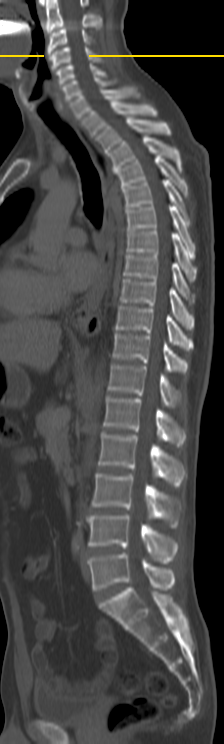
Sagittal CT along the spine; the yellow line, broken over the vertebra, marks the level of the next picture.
The line crosses the C4 vertebral body.
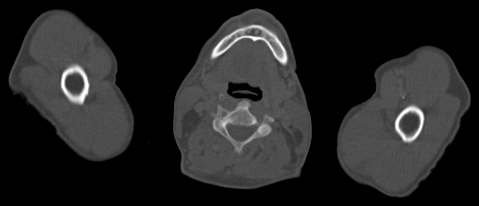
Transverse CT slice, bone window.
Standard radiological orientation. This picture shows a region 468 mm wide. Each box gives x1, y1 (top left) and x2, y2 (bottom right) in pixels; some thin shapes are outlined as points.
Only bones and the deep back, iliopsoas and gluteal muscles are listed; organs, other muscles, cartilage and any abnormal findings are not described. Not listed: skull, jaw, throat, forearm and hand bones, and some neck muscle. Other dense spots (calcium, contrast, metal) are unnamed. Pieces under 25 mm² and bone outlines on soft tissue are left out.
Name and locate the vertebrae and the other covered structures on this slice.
On this slice:
- C4 vertebra: outline 244,101 247,101 248,111 256,118 257,123 252,123 251,125 235,125 234,123 228,123 225,128 227,129 228,134 235,141 247,140 249,136 264,122 264,115 270,116 273,120 271,122 263,123 270,126 271,129 268,134 254,137 247,143 244,143 238,152 235,149 234,144 214,128 212,125 214,122 214,116 212,113 218,111 218,106 231,112 238,104 243,103
- Left humerus: x1=395 y1=104 x2=423 y2=143
- Right humerus: x1=61 y1=63 x2=89 y2=105